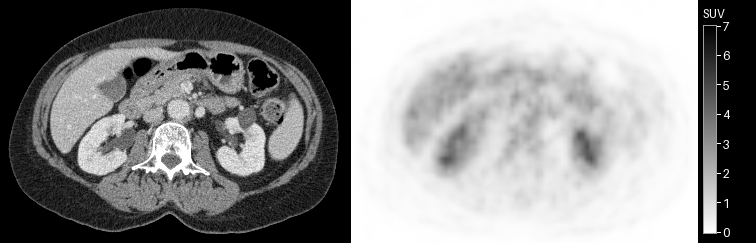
[18F]FDG PET/CT, axial slice; CT on the left, PET in inverted gray scale on the right.
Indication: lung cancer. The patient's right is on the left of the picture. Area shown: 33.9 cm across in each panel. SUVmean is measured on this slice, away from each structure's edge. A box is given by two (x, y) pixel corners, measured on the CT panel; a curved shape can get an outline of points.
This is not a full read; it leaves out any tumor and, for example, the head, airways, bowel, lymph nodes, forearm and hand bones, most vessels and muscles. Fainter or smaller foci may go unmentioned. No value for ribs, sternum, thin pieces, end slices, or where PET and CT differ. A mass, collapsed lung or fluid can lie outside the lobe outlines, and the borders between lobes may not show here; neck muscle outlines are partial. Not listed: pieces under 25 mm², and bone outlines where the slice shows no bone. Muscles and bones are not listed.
Abdominal level.
The gallbladder is at (99, 76)-(125, 100), mean SUV 2.4. Left kidney (216, 118)-(266, 175): mean SUV 2.2. Right kidney (77, 114)-(125, 173): mean SUV 2.6. Liver, outline (154, 47) (179, 55) (164, 61) (150, 57) (134, 58) (115, 77) (102, 81) (98, 85) (99, 92) (112, 101) (112, 107) (82, 131) (68, 152) (60, 152) (51, 135) (49, 116) (54, 99) (69, 74) (102, 51), mean SUV 1.9. Pancreas (140, 73)-(189, 104): mean SUV 1.8. Spleen at (270, 96)-(302, 160). The stomach with its contents is at (143, 50)-(244, 92), mean SUV 1.3. Aorta (166, 99)-(189, 118): mean SUV 1.8. IVC at (143, 107)-(162, 121).
On PET there is increased uptake at (226, 132)-(242, 161), in or next to the left kidney (SUV up to 4.8 here). Increased uptake in or close to the right kidney lies at (91, 155)-(101, 163); SUV up to 4.6 here.